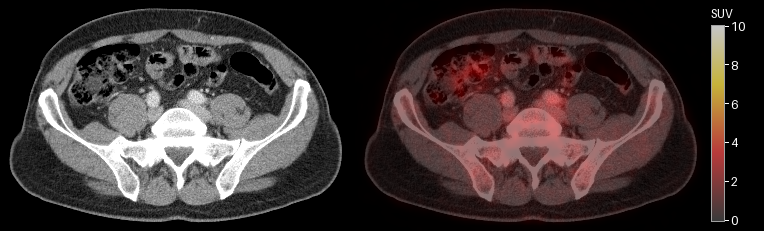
18F-FDG PET/CT, axial slice; CT on the left, PET fused with CT on the right.
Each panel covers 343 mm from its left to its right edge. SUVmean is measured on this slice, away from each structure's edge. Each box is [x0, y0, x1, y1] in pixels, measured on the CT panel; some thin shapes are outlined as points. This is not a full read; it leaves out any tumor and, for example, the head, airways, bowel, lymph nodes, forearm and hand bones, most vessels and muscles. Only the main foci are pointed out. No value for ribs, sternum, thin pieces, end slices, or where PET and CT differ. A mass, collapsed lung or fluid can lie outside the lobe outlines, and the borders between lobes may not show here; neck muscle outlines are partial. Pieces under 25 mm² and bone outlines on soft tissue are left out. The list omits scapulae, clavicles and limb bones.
Pelvic level.
| Structure | Location | Uptake |
|---|---|---|
| left iliac artery | [189, 90, 206, 103] | - |
| right iliac artery | [147, 90, 158, 106] | - |
| left iliac vein | [181, 100, 211, 122] | - |
| right iliac vein | [147, 106, 160, 120] | - |
| left paraspinal muscles | [184, 170, 214, 203] | mean SUV 0.8 |
| right paraspinal muscles | [142, 169, 174, 203] | mean SUV 0.9 |
| left gluteus maximus | [242, 178, 274, 191] | - |
| right gluteus maximus | [84, 181, 115, 196] | - |
| left gluteus medius | outline 312,104 315,125 301,153 288,165 274,171 247,176 245,170 250,163 262,150 294,130 | mean SUV 1.0 |
| right gluteus medius | outline 42,124 57,130 103,161 111,169 112,179 98,179 65,163 45,139 | mean SUV 0.7 |
| left iliopsoas muscle | [210, 94, 291, 137] | mean SUV 0.9 |
| right iliopsoas muscle | [78, 95, 144, 142] | mean SUV 1.0 |
| left pelvic bone | outline 298,78 309,84 305,114 292,128 261,146 249,158 232,193 221,199 216,186 221,170 238,151 242,140 263,140 286,120 | mean SUV 1.5 |
| right pelvic bone | outline 48,87 57,95 61,117 75,134 99,146 108,146 114,141 121,159 137,175 135,200 122,193 113,170 95,151 48,122 39,103 39,97 | mean SUV 1.5 |
| sacrum | [115, 134, 238, 185] | mean SUV 1.5 |
| vertebra | [152, 107, 206, 133] | mean SUV 2.1 |